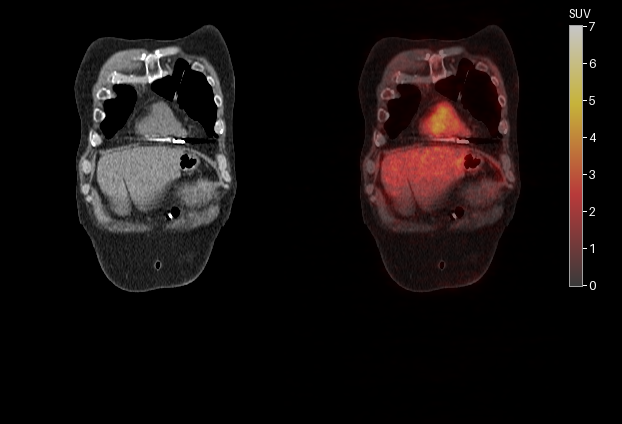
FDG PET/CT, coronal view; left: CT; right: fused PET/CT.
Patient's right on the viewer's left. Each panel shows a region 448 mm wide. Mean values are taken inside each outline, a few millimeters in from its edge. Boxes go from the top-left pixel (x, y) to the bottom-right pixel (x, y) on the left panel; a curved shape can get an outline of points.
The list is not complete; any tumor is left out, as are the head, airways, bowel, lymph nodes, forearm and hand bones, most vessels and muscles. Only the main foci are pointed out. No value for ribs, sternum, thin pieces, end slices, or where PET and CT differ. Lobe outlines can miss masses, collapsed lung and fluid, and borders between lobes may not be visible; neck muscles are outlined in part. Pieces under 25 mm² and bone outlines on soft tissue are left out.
The plane lies in the front part of the trunk.
The liver is at (96, 146) to (182, 215), SUVmean 2.3. The right middle lobe is at (100, 105) to (133, 138), SUVmean 0.3. Left upper lobe (152, 60) to (215, 136): SUVmean 0.3. Right upper lobe: (105, 84) to (135, 106). The stomach is at (177, 152) to (199, 170), SUVmean 1.3. Right ventricle (136, 101) to (189, 143): SUVmean 3.0. Sternum: (143, 53) to (161, 82). Right ribs at (106, 71) to (115, 82) and (96, 88) to (108, 98) and (94, 109) to (104, 119) and (89, 131) to (96, 143). Left ribs: (207, 77) to (214, 83) and (215, 96) to (220, 106) and (215, 120) to (223, 132).